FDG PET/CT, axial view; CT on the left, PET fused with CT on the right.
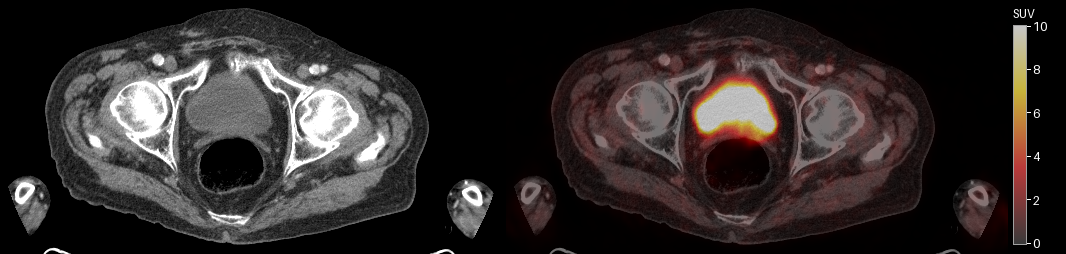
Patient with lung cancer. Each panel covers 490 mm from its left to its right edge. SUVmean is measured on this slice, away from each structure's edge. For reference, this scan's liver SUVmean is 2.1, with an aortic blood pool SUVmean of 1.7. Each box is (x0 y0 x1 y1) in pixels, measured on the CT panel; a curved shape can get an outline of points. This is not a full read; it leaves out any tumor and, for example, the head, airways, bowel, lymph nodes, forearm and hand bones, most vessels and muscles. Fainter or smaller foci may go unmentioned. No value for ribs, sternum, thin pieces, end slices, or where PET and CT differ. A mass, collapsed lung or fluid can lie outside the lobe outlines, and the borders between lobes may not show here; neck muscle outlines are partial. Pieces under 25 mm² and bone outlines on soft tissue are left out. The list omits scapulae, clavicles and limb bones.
Pelvic level.
Left iliac or femoral artery at (310 64 326 74). The right iliac or femoral artery is at (153 55 162 65). Left iliac or femoral vein at (297 64 309 77). The right iliac or femoral vein is at (163 56 176 71). The left gluteus maximus is at (256 169 380 225), mean SUV 0.6. Right gluteus maximus outline 90,156 111,166 158,179 192,203 203,215 203,222 190,222 142,195 105,185 91,169: mean SUV 0.6. Right gluteus medius (68 113 96 149): mean SUV 0.8. Right gluteus minimus at (88 124 99 137). The left iliopsoas muscle is at (333 72 364 95), mean SUV 0.7. Right iliopsoas muscle, (114 63 146 77), mean SUV 0.6. The left pelvic bone is at outline 239,56 267,58 280,75 294,83 312,87 309,97 296,104 296,117 301,118 313,135 335,139 335,148 285,174 293,142 290,107 284,96 268,88 252,68 237,69, mean SUV 0.4. Right pelvic bone outline 204,59 210,61 206,78 198,88 185,92 176,107 172,132 175,165 171,168 161,157 143,149 128,135 133,130 152,126 165,109 165,99 167,108 170,108 167,93 160,92 159,79 183,75: mean SUV 0.2. Coccyx or lowest sacrum at (213 213 247 223).
Further areas of uptake in the abdomen or pelvis: (187 80 271 140); peak above the display maximum of SUV 10.